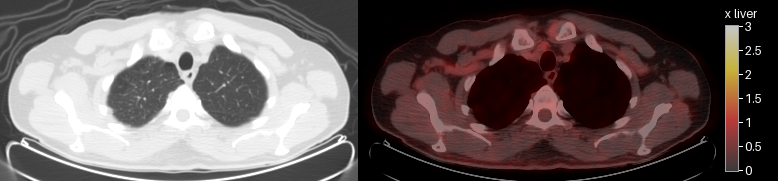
[18F]FDG PET/CT, axial slice (lung window); CT on the left, PET fused with CT on the right.
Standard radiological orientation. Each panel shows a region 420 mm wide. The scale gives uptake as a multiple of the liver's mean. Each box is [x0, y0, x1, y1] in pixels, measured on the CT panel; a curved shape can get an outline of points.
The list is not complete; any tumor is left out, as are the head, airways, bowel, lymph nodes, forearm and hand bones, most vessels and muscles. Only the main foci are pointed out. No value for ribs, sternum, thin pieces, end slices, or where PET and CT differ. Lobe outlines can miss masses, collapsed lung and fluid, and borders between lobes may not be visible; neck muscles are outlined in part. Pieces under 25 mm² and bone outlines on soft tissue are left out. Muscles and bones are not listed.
Chest.
Left lower lobe: [211, 114, 253, 127]. Left upper lobe [193, 45, 268, 117]: mean uptake 0.2 times the liver's. The right upper lobe is at [106, 55, 183, 127], mean uptake 0.2 times the liver's.